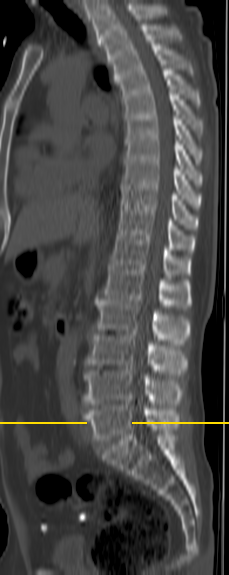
The yellow line on this side view shows where the following axial slice lies.
The line crosses the L5 vertebral body.
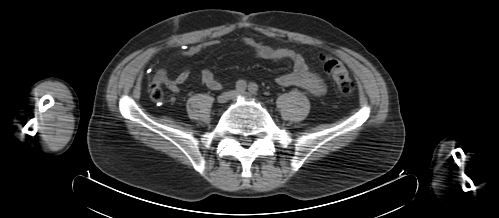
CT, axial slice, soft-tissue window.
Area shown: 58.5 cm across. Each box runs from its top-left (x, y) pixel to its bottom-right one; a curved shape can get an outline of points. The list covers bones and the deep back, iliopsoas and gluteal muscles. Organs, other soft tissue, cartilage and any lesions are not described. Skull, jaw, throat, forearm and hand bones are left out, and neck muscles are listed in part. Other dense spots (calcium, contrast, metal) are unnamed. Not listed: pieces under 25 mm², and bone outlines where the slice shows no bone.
L5 vertebra at (209, 101) to (285, 141) and outline (231, 141) (238, 143) (243, 149) (262, 141) (271, 153) (256, 156) (248, 169) (250, 175) (243, 175) (242, 163) (236, 156) (220, 155). The left ilium is at outline (364, 107) (369, 109) (369, 113) (360, 125) (323, 143) (296, 170) (293, 169) (292, 160) (301, 137) (333, 128). The right ilium is at outline (124, 96) (130, 98) (154, 122) (190, 134) (204, 161) (202, 172) (196, 170) (189, 158) (172, 142) (124, 116) (119, 107). Sacrum: (202, 135) to (210, 145) and (218, 141) to (226, 151) and (265, 140) to (274, 149) and (281, 137) to (289, 144). The left deep back muscles are at (253, 158) to (289, 188). Right deep back muscles: (207, 154) to (240, 188). Left gluteus medius: (310, 134) to (356, 160). Right gluteus medius at outline (129, 123) (171, 143) (185, 156) (186, 163) (183, 164) (135, 138) (127, 130). Left psoas at (276, 92) to (307, 121). Right psoas: (187, 94) to (211, 122). Right iliacus: (163, 119) to (178, 126).